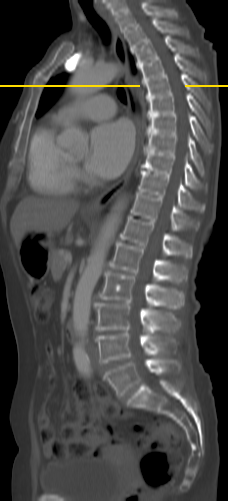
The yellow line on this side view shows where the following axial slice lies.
The line crosses the T5 vertebral body.
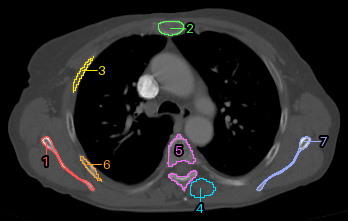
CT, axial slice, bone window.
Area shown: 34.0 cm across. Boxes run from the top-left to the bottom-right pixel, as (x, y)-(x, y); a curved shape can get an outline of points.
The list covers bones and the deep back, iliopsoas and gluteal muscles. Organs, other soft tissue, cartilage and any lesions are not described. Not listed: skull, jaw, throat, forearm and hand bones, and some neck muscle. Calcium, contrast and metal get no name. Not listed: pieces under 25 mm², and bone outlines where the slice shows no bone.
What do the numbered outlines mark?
1: right scapula
2: sternum
3: right 3rd rib
4: left deep back muscles
5: T5 vertebra
6: right 5th rib
7: left scapula
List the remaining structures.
Left 3rd rib: (264, 59)-(281, 90)
Left 4th rib: (281, 108)-(286, 132)
Left 5th rib: (265, 144)-(278, 164)
Left 6th rib: (209, 172)-(244, 184)
Right 4th rib: (67, 111)-(75, 141)
Right 6th rib: (134, 179)-(156, 192)
Right deep back muscles: (151, 182)-(180, 200)